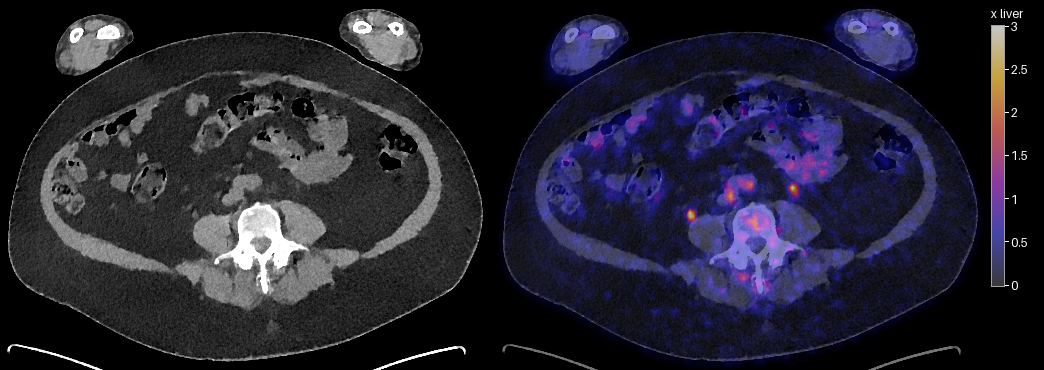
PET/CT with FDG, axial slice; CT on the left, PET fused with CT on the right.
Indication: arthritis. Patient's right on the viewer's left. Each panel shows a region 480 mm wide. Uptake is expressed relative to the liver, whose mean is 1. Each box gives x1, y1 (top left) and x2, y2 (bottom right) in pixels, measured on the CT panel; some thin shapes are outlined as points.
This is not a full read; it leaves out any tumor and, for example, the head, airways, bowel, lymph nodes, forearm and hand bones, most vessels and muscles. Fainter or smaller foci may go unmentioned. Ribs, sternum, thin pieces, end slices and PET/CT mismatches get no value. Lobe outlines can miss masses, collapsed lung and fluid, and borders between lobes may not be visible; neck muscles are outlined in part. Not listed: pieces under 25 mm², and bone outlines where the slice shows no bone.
Abdominal level.
[{"structure": "left common iliac artery", "location": "x1=248 y1=175 x2=261 y2=190"}, {"structure": "right common iliac artery", "location": "x1=233 y1=175 x2=247 y2=190"}, {"structure": "left deep back muscles", "location": "x1=273 y1=254 x2=330 y2=301", "uptake": "mean uptake 0.4 times the liver's"}, {"structure": "right deep back muscles", "location": "x1=202 y1=265 x2=258 y2=305", "uptake": "mean uptake 0.4 times the liver's"}, {"structure": "left psoas", "location": "x1=280 y1=203 x2=321 y2=241", "uptake": "mean uptake 0.4 times the liver's"}, {"structure": "right psoas", "location": "x1=197 y1=215 x2=232 y2=250", "uptake": "mean uptake 0.3 times the liver's"}, {"structure": "vertebrae (parts of two levels)", "location": "outline 257,205 271,208 279,217 283,238 300,247 292,250 285,262 281,262 277,252 266,260 268,289 265,292 261,289 260,262 253,255 246,256 243,266 231,258 215,262 237,246 241,214 and x1=275 y1=256 x2=280 y2=264 and x1=244 y1=257 x2=251 y2=266", "uptake": "mean uptake 0.9 times the liver's"}]
There is increased uptake outside the named organs at x1=193 y1=211 x2=199 y2=218 (peak uptake 2.8 times the liver's mean). Uptake is also increased at x1=295 y1=185 x2=300 y2=191 (peak above 3 times the liver's mean, the top of the scale).